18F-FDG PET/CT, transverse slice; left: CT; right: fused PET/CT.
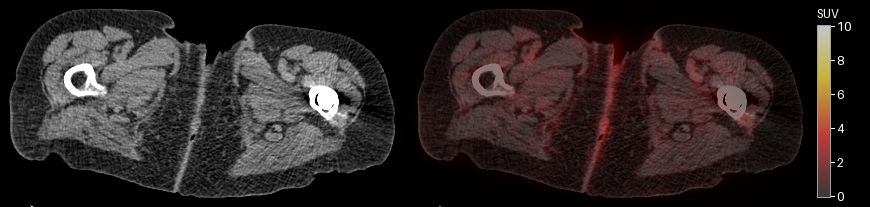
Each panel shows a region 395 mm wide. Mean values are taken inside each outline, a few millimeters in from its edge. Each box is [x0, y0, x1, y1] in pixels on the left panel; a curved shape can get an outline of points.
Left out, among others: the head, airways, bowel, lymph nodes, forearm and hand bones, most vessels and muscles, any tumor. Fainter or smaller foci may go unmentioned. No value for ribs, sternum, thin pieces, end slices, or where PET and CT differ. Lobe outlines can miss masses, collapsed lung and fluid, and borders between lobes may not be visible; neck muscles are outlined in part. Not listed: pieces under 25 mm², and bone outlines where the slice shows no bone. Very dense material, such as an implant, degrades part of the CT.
Level of the upper thighs, below the pelvic bones.
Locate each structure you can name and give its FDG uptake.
Anatomy and uptake:
- Left gluteus maximus: [236, 127, 334, 175]; SUVmean 0.6
- Right gluteus maximus: [50, 108, 135, 155]; SUVmean 0.6
- Left femur: [309, 85, 338, 119]; SUVmean 0.7
- Right femur: [64, 63, 105, 96]; SUVmean 0.6